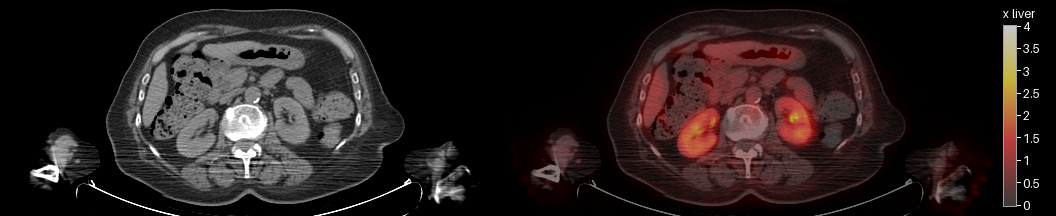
PET/CT with FDG, axial slice; left: CT; right: fused PET/CT.
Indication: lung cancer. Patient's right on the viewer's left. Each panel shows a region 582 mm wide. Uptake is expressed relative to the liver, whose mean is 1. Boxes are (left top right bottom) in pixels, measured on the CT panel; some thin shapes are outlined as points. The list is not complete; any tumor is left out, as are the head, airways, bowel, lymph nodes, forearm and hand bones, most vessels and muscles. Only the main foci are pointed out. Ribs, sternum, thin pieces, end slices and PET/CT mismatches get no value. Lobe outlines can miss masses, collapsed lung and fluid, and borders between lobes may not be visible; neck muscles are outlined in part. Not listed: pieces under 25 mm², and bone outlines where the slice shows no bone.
Abdomen.
The left kidney is at (274 96 310 144), mean uptake 1.6 times the liver's. Right kidney (176 109 218 157): mean uptake 1.7 times the liver's. Liver (142 64 168 126) and (202 41 263 58) and (182 44 196 52): here 0.9 times the whole liver's mean. Pancreas, (217 67 246 90), mean uptake 0.7 times the liver's. Stomach, (219 45 304 68), mean uptake 0.8 times the liver's. Aorta (244 86 260 102): mean uptake 0.7 times the liver's. The inferior vena cava is at (219 91 234 103). Left deep back muscles, (252 154 307 185), mean uptake 0.3 times the liver's. Right deep back muscles, (184 161 241 187), mean uptake 0.3 times the liver's. The left psoas is at (266 118 278 144). Right psoas at (218 131 224 146). Right humerus (35 165 58 181): mean uptake 0.1 times the liver's. Vertebrae (parts of two levels) (227 105 265 136) and (226 133 243 140) and (254 144 260 152) and outline 238,150 245,153 252,150 255,153 255,155 248,161 247,169 249,177 244,177 245,164 243,159 235,156 235,153: mean uptake 0.8 times the liver's. Right ribs: (142 74 148 83) and (139 91 143 100) and (136 114 140 125) and (150 145 157 155). The left ribs are at (352 73 357 82) and (356 91 360 98) and (356 114 360 125) and (337 141 344 148).
On PET there is increased uptake at (288 112 297 121), in or next to the left kidney (peak uptake 3.0 times the liver's mean). Increased uptake in or close to the right kidney lies at (191 124 199 133); peak uptake 2.4 times the liver's mean.